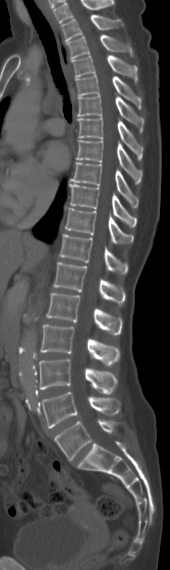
CT, side view through the middle of the spine, bone window.
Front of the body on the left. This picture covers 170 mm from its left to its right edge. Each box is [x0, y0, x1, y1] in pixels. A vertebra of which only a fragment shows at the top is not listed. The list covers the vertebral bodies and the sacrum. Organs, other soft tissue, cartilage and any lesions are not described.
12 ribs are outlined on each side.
Numbering runs down from C1 and counts 12 vertebrae as thoracic, with or without ribs. That leaves six lumbar vertebrae above the sacrum. Such a spine can be numbered in other ways too.
[{"structure": "T1", "location": "[54, 6, 69, 20]"}, {"structure": "T2", "location": "[62, 20, 78, 37]"}, {"structure": "T3", "location": "[69, 40, 88, 56]"}, {"structure": "T4", "location": "[73, 58, 94, 75]"}, {"structure": "T5", "location": "[77, 77, 99, 94]"}, {"structure": "T6", "location": "[78, 97, 102, 115]"}, {"structure": "T7", "location": "[80, 119, 103, 138]"}, {"structure": "T8", "location": "[78, 142, 103, 160]"}, {"structure": "T9", "location": "[74, 164, 102, 183]"}, {"structure": "T10", "location": "[70, 185, 99, 207]"}, {"structure": "T11", "location": "[66, 209, 96, 232]"}, {"structure": "T12", "location": "[61, 236, 91, 260]"}, {"structure": "L1", "location": "[56, 265, 85, 289]"}, {"structure": "L2", "location": "[48, 293, 79, 320]"}, {"structure": "L3", "location": "[42, 326, 72, 351]"}, {"structure": "L4", "location": "[40, 359, 70, 389]"}, {"structure": "L5", "location": "[43, 394, 75, 425]"}, {"structure": "L6", "location": "[57, 424, 89, 457]"}, {"structure": "sacrum and coccyx", "location": "[77, 442, 154, 559]"}]